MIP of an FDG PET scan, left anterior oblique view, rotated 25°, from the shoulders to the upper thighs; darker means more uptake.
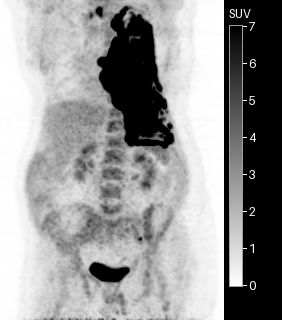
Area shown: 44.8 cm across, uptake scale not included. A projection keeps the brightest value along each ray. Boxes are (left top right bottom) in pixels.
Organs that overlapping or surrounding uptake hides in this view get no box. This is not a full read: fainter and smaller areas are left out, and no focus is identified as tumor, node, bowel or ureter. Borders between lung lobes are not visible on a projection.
Liver, (36 97 121 183), around SUV 2.8 as projected. Right kidney (68 133 101 186): SUV up to 6.1 here. The left kidney is at (127 140 161 195), peak above the display maximum of SUV 7. Bladder (86 260 131 288): peak above the display maximum of SUV 7.
An area of increased uptake lies at the levels from the chest down to the abdomen, left of the midline, covering (96 4 174 149); peak above the display maximum of SUV 7.
Further increased uptake at (136 235 142 241) (SUV up to 6.9 here) lies outside the named organs, though on this projection it may overlap them.